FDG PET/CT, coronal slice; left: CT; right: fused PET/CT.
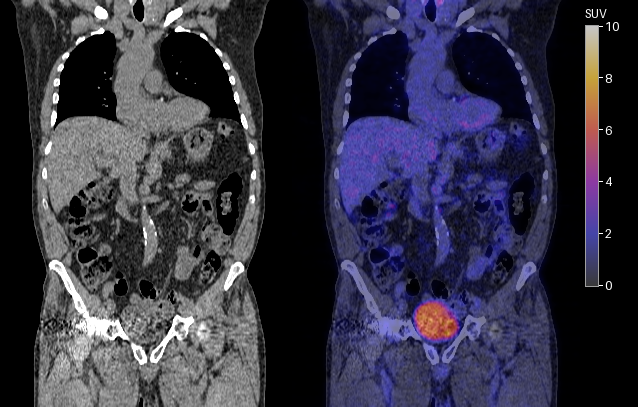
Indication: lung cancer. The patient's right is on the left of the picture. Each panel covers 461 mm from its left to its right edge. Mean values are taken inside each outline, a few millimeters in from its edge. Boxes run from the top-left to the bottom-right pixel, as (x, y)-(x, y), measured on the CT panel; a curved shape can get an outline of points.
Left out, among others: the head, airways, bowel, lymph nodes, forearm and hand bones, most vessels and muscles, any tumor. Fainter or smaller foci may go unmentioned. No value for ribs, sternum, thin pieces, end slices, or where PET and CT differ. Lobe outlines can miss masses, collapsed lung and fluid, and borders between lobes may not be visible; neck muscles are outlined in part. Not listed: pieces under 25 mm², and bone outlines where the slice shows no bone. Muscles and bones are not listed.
The plane lies in the middle of the trunk.
[{"structure": "bladder", "location": "(122, 315)-(166, 340)", "uptake": "SUV up to 7.5 here"}, {"structure": "liver", "location": "(47, 116)-(146, 213)", "uptake": "mean SUV 2.1"}, {"structure": "lower lobe of the right lung", "location": "(56, 118)-(62, 123)"}, {"structure": "middle lobe of the right lung", "location": "(57, 92)-(116, 119)", "uptake": "mean SUV 0.4"}, {"structure": "upper lobe of the left lung", "location": "(160, 32)-(239, 119)", "uptake": "mean SUV 0.4"}, {"structure": "upper lobe of the right lung", "location": "(59, 32)-(114, 98)", "uptake": "mean SUV 0.4"}, {"structure": "pancreas", "location": "(175, 173)-(189, 185)", "uptake": "mean SUV 1.1"}, {"structure": "stomach with its contents", "location": "(183, 128)-(212, 160) and (159, 150)-(170, 157)", "uptake": "mean SUV 1.5"}, {"structure": "left lobe of the thyroid", "location": "(145, 6)-(155, 25)", "uptake": "mean SUV 1.6"}, {"structure": "right lobe of the thyroid", "location": "(127, 6)-(130, 12)"}, {"structure": "heart muscle", "location": "outline (176, 96) (192, 96) (205, 103) (207, 112) (199, 125) (183, 132) (171, 132) (161, 127) (159, 122) (165, 122) (175, 128) (183, 128) (191, 124) (200, 113) (198, 105) (191, 100) (178, 100) (172, 104) (165, 104) (168, 99)", "uptake": "mean SUV 1.8"}, {"structure": "right atrium", "location": "(115, 103)-(156, 132)", "uptake": "mean SUV 1.8"}, {"structure": "left ventricle", "location": "(157, 101)-(199, 127)", "uptake": "mean SUV 2.0"}, {"structure": "aorta", "location": "(115, 45)-(156, 117) and (141, 210)-(156, 260) and (139, 180)-(148, 202)", "uptake": "mean SUV 1.6"}, {"structure": "left iliac artery", "location": "(181, 296)-(189, 303)"}, {"structure": "right iliac artery", "location": "(102, 283)-(111, 297)"}, {"structure": "left external iliac or femoral vein", "location": "(178, 304)-(186, 314)"}, {"structure": "right iliac or femoral vein", "location": "(106, 298)-(114, 314)", "uptake": "mean SUV 1.2"}, {"structure": "IVC", "location": "(119, 154)-(135, 203) and (131, 129)-(147, 140)", "uptake": "mean SUV 1.6"}, {"structure": "portal or splenic vein", "location": "(96, 156)-(111, 166) and (176, 184)-(180, 187)"}, {"structure": "pulmonary artery", "location": "(143, 71)-(159, 93)", "uptake": "mean SUV 1.5"}]
Increased uptake in or close to the bladder lies at (123, 302)-(165, 338); SUV up to 7.5 here.
There is a focus of increased uptake in the lower neck, near the midline, next to the left lobe of the thyroid (SUV up to 4.0 here), at (145, 0)-(150, 5).